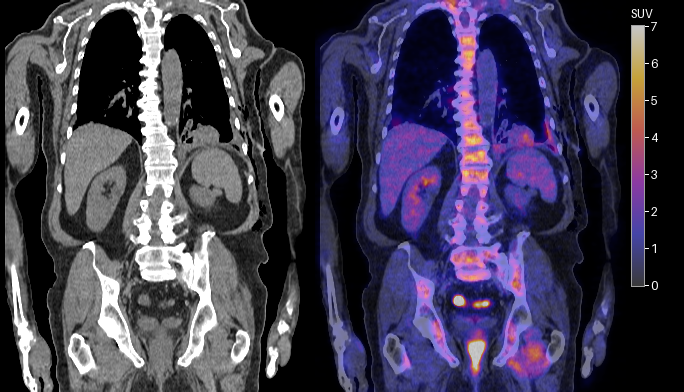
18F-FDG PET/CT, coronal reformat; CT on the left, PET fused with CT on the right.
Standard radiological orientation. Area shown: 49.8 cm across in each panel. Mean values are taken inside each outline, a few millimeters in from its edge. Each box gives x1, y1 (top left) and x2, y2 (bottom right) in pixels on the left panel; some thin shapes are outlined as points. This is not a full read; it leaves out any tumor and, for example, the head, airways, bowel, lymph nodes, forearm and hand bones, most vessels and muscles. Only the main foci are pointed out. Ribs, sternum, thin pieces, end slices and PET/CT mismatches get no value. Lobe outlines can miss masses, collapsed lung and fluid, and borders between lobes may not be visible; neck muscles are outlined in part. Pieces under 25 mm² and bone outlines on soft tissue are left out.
The plane lies in the back part of the trunk.
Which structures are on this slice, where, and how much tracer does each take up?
[{"structure": "left kidney", "location": "x1=188 y1=186 x2=215 y2=207", "uptake": "mean SUV 1.7"}, {"structure": "right kidney", "location": "x1=86 y1=167 x2=125 y2=232", "uptake": "mean SUV 2.3"}, {"structure": "liver", "location": "x1=63 y1=124 x2=130 y2=215", "uptake": "mean SUV 2.0"}, {"structure": "lower lobe of the left lung", "location": "outline 184,84 187,84 184,86 184,91 187,94 192,91 190,86 216,113 227,118 230,126 230,140 227,142 219,140 220,133 218,129 204,121 203,123 197,121 194,124 195,127 191,128 194,125 192,115 184,122 179,132 180,111 185,105 190,104 189,97 184,100 and x1=186 y1=139 x2=190 y2=142", "uptake": "mean SUV 0.6"}, {"structure": "lower lobe of the right lung", "location": "x1=73 y1=68 x2=140 y2=143", "uptake": "mean SUV 0.8"}, {"structure": "upper lobe of the left lung", "location": "x1=164 y1=15 x2=228 y2=119", "uptake": "mean SUV 0.4"}, {"structure": "upper lobe of the right lung", "location": "x1=80 y1=11 x2=140 y2=78", "uptake": "mean SUV 0.4"}, {"structure": "spleen", "location": "x1=191 y1=148 x2=241 y2=202", "uptake": "mean SUV 2.1"}, {"structure": "aorta", "location": "x1=161 y1=51 x2=181 y2=127", "uptake": "mean SUV 1.4"}, {"structure": "left paraspinal muscles", "location": "x1=155 y1=0 x2=167 y2=5"}, {"structure": "right paraspinal muscles", "location": "x1=129 y1=0 x2=142 y2=5", "uptake": "overlapped by the focus"}, {"structure": "left gluteus maximus", "location": "x1=223 y1=375 x2=240 y2=391 and x1=247 y1=304 x2=250 y2=316", "uptake": "mean SUV 1.0"}, {"structure": "left gluteus medius", "location": "x1=211 y1=240 x2=250 y2=327", "uptake": "mean SUV 0.8"}, {"structure": "right gluteus medius", "location": "x1=63 y1=249 x2=92 y2=335", "uptake": "mean SUV 0.8"}, {"structure": "left gluteus minimus", "location": "outline 215,298 217,298 217,301 225,309 230,319 229,322 225,320 223,315 216,308"}, {"structure": "right gluteus minimus", "location": "outline 95,281 97,281 100,289 100,305 97,318 92,325 79,333 77,330 89,318 94,305", "uptake": "mean SUV 1.2"}, {"structure": "left psoas muscle", "location": "x1=176 y1=184 x2=187 y2=211"}, {"structure": "right psoas muscle", "location": "outline 140,178 142,178 140,192 138,193 133,217 128,223 129,232 126,233 123,230 124,212 127,209 131,193 135,190", "uptake": "mean SUV 1.4"}, {"structure": "right iliopsoas muscle", "location": "x1=96 y1=249 x2=119 y2=277", "uptake": "mean SUV 1.0"}, {"structure": "left iliac bone, acetabulum and ischium", "location": "outline 206,231 213,231 214,233 210,240 211,248 208,257 208,284 210,301 215,311 215,323 211,329 205,332 200,352 197,355 193,355 187,365 178,365 179,356 188,348 190,326 200,301 197,291 191,288 191,281 193,280 195,255 199,259 202,258 202,234", "uptake": "mean SUV 2.1"}, {"structure": "right iliac bone, acetabulum and ischium", "location": "outline 86,242 92,242 94,246 95,262 98,269 117,283 117,307 128,328 130,344 144,362 140,367 136,367 133,360 121,350 117,341 109,337 98,320 102,289 98,274 92,265 91,253 88,248 82,247", "uptake": "mean SUV 2.1"}, {"structure": "sacrum", "location": "x1=141 y1=268 x2=175 y2=280 and x1=181 y1=255 x2=192 y2=284", "uptake": "mean SUV 3.0"}, {"structure": "left femur", "location": "x1=231 y1=330 x2=248 y2=363", "uptake": "mean SUV 0.3"}, {"structure": "right femur", "location": "x1=68 y1=334 x2=95 y2=374", "uptake": "mean SUV 0.7"}, {"structure": "left humerus", "location": "x1=269 y1=94 x2=283 y2=121", "uptake": "mean SUV 0.9"}, {"structure": "right humerus", "location": "x1=15 y1=107 x2=28 y2=134", "uptake": "mean SUV 1.4"}, {"structure": "left scapula", "location": "outline 199,0 207,0 221,8 229,8 231,4 236,4 237,8 224,10 222,18 228,28 228,38 231,46 236,47 239,51 238,57 234,57 231,52 226,35 227,30 221,20 220,9"}, {"structure": "right scapula", "location": "outline 88,9 90,9 89,14 87,14 83,18 80,18 79,20 76,20 71,24 69,28 69,31 65,38 66,40 64,41 65,65 61,72 57,74 55,68 57,64 61,64 63,61 63,39 66,32 68,31 68,26 61,22 54,22 54,19 55,17 61,17 62,21 67,21 69,24 72,23 74,19 76,19 79,15 87,13"}, {"structure": "vertebrae (parts of 17 levels)", "location": "x1=143 y1=0 x2=154 y2=7 and x1=127 y1=2 x2=145 y2=14 and x1=165 y1=2 x2=170 y2=7 and x1=152 y1=8 x2=161 y2=14 and x1=139 y1=15 x2=160 y2=33 and x1=141 y1=34 x2=161 y2=48 and x1=141 y1=47 x2=160 y2=61 and x1=141 y1=62 x2=158 y2=83 and x1=141 y1=81 x2=153 y2=87 and x1=138 y1=86 x2=156 y2=102 and x1=137 y1=101 x2=158 y2=115 and x1=138 y1=114 x2=164 y2=130 and x1=141 y1=129 x2=172 y2=147 and x1=143 y1=146 x2=176 y2=164 and x1=145 y1=167 x2=175 y2=183 and x1=145 y1=186 x2=154 y2=194 and x1=162 y1=186 x2=172 y2=196 and x1=140 y1=201 x2=146 y2=209 and x1=161 y1=201 x2=172 y2=211 and x1=159 y1=212 x2=183 y2=230 and x1=134 y1=214 x2=149 y2=230 and outline 170,225 170,226 171,227 172,227 172,228 171,228 170,229 170,230 171,231 172,231 172,232 174,234 180,234 183,232 184,229 184,230 185,231 186,231 186,232 185,232 184,233 181,233 180,234 180,235 178,235 177,236 177,237 174,237 173,238 173,239 168,239 167,240 167,241 164,241 164,240 161,235 161,234 163,232 163,231 165,231 166,230 167,227 169,227 170,226 and x1=132 y1=227 x2=148 y2=243 and x1=135 y1=244 x2=189 y2=267", "uptake": "mean SUV 3.8"}, {"structure": "right ribs", "location": "outline 122,2 126,4 128,8 110,8 109,10 106,10 105,12 100,14 102,9 106,8 110,4 121,4 and x1=134 y1=17 x2=138 y2=23 and x1=87 y1=23 x2=94 y2=31 and x1=138 y1=30 x2=139 y2=35 and x1=80 y1=38 x2=87 y2=46 and x1=77 y1=53 x2=83 y2=61 and x1=74 y1=69 x2=79 y2=78 and x1=72 y1=86 x2=76 y2=95 and x1=71 y1=103 x2=75 y2=113 and x1=66 y1=128 x2=70 y2=138 and x1=61 y1=154 x2=64 y2=164 and x1=57 y1=186 x2=60 y2=192"}, {"structure": "left ribs", "location": "x1=162 y1=13 x2=170 y2=20 and x1=195 y1=15 x2=205 y2=23 and x1=161 y1=28 x2=163 y2=33 and x1=208 y1=32 x2=215 y2=40 and x1=214 y1=45 x2=219 y2=52 and x1=220 y1=60 x2=224 y2=68 and x1=224 y1=77 x2=230 y2=87 and x1=229 y1=98 x2=234 y2=106 and x1=235 y1=118 x2=238 y2=130 and x1=243 y1=144 x2=246 y2=155 and x1=249 y1=176 x2=252 y2=183"}]
On PET there is increased uptake at x1=109 y1=178 x2=117 y2=185, in or next to the right kidney (SUV up to 5.0 here).
Focal uptake at the edge of the right paraspinal muscles, at x1=128 y1=0 x2=142 y2=8: SUV up to 4.7 here. A focus of increased uptake lies in the chest, left of the midline, next to the lower lobe of the left lung and a left rib, at x1=229 y1=122 x2=237 y2=142; SUV up to 4.2 here. Focal uptake in the lower chest or upper abdomen, left of the midline, at x1=209 y1=135 x2=211 y2=138: SUV up to 4.2 here. A focus of increased uptake lies in the lower neck, left of the midline, at x1=186 y1=0 x2=189 y2=1; SUV up to 2.9 here. Uptake next to a vertebra can come from degenerative change or muscle, though infection, inflammation or a tumor can look alike.
There is also increased uptake at x1=214 y1=349 x2=223 y2=359 (SUV up to 4.8 here), outside the named organs. Uptake is also increased at x1=152 y1=339 x2=170 y2=372, x1=138 y1=294 x2=150 y2=305, x1=157 y1=300 x2=173 y2=307 and x1=194 y1=360 x2=203 y2=368 (brightest of these: peak above the display maximum of SUV 7).